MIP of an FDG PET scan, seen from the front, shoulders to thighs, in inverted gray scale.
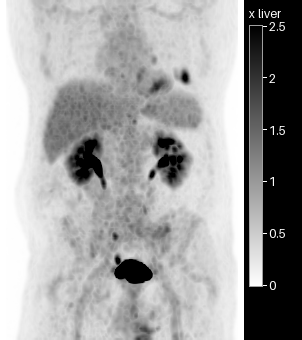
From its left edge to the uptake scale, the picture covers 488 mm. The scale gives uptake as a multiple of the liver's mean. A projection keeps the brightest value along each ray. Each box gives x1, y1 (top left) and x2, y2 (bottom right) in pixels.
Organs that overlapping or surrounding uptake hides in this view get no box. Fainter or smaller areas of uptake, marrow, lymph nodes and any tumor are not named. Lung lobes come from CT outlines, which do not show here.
[{"structure": "heart", "location": "x1=101 y1=64 x2=175 y2=105", "uptake": "peak uptake 2.2 times the liver's mean"}, {"structure": "liver", "location": "x1=43 y1=80 x2=142 y2=168", "uptake": "projected value about 1.2 x the liver's mean"}, {"structure": "spleen", "location": "x1=144 y1=89 x2=202 y2=140", "uptake": "projected value about 1.0 x the liver's mean"}, {"structure": "right kidney", "location": "x1=62 y1=132 x2=105 y2=188", "uptake": "peak over 2.5 x liver, where the scale ends"}, {"structure": "left kidney", "location": "x1=149 y1=132 x2=193 y2=193", "uptake": "peak over 2.5 x liver, where the scale ends"}, {"structure": "urinary bladder", "location": "x1=112 y1=259 x2=153 y2=285", "uptake": "peak over 2.5 x liver, where the scale ends"}]
There is a focus of increased uptake over the left upper lobe (peak over 2.5 x liver, where the scale ends), at x1=180 y1=70 x2=189 y2=82.